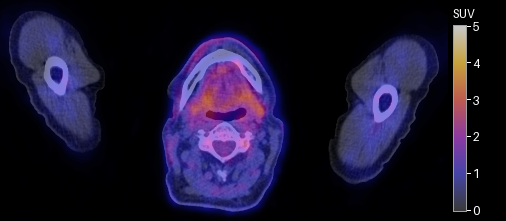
[18F]FDG PET/CT, axial view; PET fused with CT.
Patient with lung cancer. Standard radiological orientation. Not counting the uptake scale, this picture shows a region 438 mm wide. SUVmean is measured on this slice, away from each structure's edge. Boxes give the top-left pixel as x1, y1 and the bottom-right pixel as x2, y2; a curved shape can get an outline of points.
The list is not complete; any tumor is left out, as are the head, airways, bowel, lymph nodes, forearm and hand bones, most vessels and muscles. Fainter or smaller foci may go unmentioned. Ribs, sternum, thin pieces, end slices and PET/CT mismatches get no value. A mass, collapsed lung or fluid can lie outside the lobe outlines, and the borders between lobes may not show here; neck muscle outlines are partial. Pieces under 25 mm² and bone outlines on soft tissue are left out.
Level of the upper cervical spine.
[{"structure": "left humerus", "location": "x1=372 y1=84 x2=397 y2=122", "uptake": "SUVmean 1.1"}, {"structure": "right humerus", "location": "x1=44 y1=56 x2=67 y2=95", "uptake": "SUVmean 0.9"}, {"structure": "cervical vertebrae (parts of two levels)", "location": "x1=198 y1=122 x2=253 y2=161 and x1=218 y1=171 x2=225 y2=179", "uptake": "SUVmean 1.8"}]
A focus of increased uptake lies at the level of the upper neck, right of the midline, in front of the spine, at x1=203 y1=92 x2=211 y2=106; peak SUV 3.3 in this picture. Focal uptake at the level of the upper neck, left of the midline, in front of the spine, at x1=239 y1=94 x2=251 y2=100: peak SUV 3.1 in this picture. There is a focus of increased uptake at the level of the upper neck, left of the midline, in front of the spine (peak SUV 3.0 in this picture), at x1=252 y1=103 x2=262 y2=113.